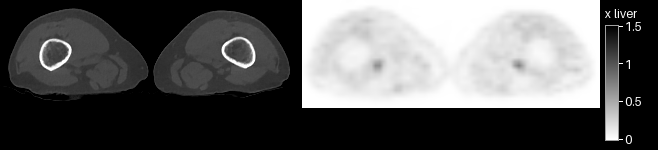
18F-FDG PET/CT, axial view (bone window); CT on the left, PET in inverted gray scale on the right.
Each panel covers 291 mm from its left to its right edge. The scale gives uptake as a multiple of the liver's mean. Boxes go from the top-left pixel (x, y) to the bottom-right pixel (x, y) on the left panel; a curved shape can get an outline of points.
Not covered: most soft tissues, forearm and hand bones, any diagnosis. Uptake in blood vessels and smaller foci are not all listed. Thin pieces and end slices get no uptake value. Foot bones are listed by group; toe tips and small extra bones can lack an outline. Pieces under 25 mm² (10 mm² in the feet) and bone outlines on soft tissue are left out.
The slice passes through the thighs.
| Structure | Location | Uptake |
|---|---|---|
| left femur | (220, 34) to (256, 69) | mean uptake 0.1 times the liver's |
| right femur | (39, 37) to (72, 70) | mean uptake 0.1 times the liver's |